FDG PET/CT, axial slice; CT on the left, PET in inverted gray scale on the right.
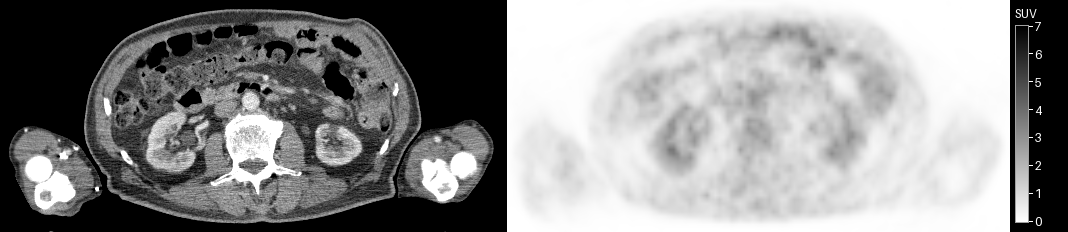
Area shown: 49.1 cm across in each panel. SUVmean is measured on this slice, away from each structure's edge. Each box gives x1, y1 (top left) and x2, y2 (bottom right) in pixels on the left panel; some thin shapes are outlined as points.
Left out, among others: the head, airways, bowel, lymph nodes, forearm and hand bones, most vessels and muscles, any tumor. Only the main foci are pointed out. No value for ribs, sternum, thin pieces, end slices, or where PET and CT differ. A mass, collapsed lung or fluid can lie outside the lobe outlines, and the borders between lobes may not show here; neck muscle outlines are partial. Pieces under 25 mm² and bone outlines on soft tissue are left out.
Abdomen.
| Structure | Location | Uptake |
|---|---|---|
| left kidney | x1=315 y1=123 x2=361 y2=165 | SUVmean about 2.0 |
| right kidney | x1=146 y1=111 x2=196 y2=171 | SUVmean about 2.4 |
| pancreas | x1=209 y1=88 x2=227 y2=97 | - |
| aorta | x1=242 y1=92 x2=259 y2=110 | SUVmean about 2.6 |
| inferior vena cava | x1=214 y1=100 x2=236 y2=116 | SUVmean about 1.8 |
| left deep back muscles | x1=265 y1=175 x2=338 y2=211 | SUVmean about 1.1 |
| right deep back muscles | x1=175 y1=185 x2=256 y2=213 | SUVmean about 1.3 |
| left psoas | x1=278 y1=126 x2=304 y2=165 | SUVmean about 0.9 |
| right psoas | x1=205 y1=134 x2=225 y2=173 | SUVmean about 0.8 |
| left humerus | x1=422 y1=159 x2=437 y2=179 | - |
| vertebra | x1=211 y1=115 x2=301 y2=190 | SUVmean about 1.9 |
| right ribs | x1=105 y1=100 x2=110 y2=114 and x1=121 y1=151 x2=131 y2=164 | - |
| left ribs | x1=394 y1=84 x2=398 y2=94 and x1=380 y1=141 x2=387 y2=154 | - |